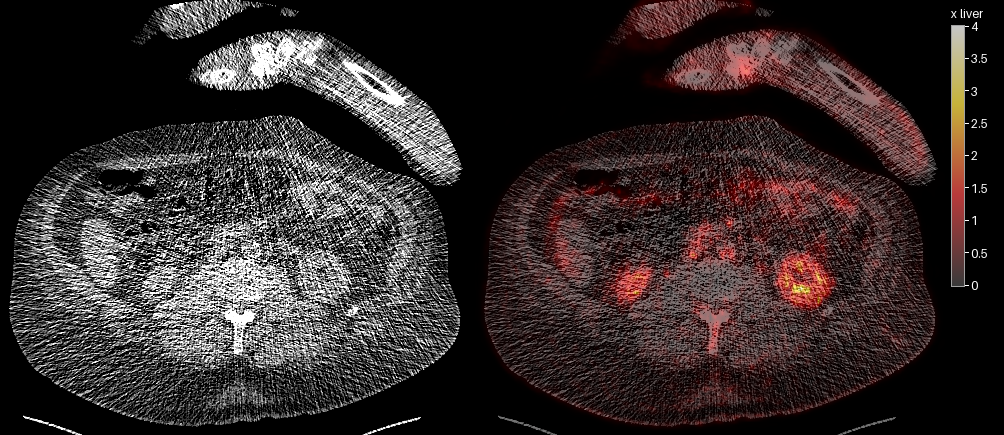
18F-FDG PET/CT, axial slice; left: CT; right: fused PET/CT.
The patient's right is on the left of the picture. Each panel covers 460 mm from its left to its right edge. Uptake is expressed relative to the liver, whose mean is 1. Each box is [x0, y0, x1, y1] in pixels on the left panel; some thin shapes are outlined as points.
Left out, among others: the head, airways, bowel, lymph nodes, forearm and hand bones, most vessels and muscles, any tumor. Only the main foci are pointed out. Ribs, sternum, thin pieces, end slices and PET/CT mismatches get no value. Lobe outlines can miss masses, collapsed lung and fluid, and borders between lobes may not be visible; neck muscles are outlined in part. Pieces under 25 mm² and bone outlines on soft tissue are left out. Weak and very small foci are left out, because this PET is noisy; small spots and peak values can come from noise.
Abdomen.
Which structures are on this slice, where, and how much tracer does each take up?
Left kidney, [298, 253, 349, 304], mean uptake 1.6 times the liver's. Right kidney, [139, 267, 177, 302], mean uptake 1.4 times the liver's. The liver is at [79, 217, 120, 289]. Aorta, [239, 242, 260, 259], mean uptake 1.0 times the liver's. The inferior vena cava is at [208, 248, 224, 259]. Left deep back muscles, [246, 318, 321, 366], mean uptake 0.2 times the liver's. Right deep back muscles [164, 320, 230, 365]: mean uptake 0.2 times the liver's. The left psoas is at [268, 267, 293, 308], mean uptake 0.3 times the liver's. The right psoas is at [177, 267, 213, 309], mean uptake 0.2 times the liver's. The vertebra is at [225, 310, 253, 353], mean uptake 0.6 times the liver's. The left rib is at [348, 306, 357, 316].
Increased uptake in or close to the left kidney lies at [317, 284, 335, 294], [322, 262, 326, 271] and [341, 273, 346, 283]; brightest of these: peak uptake 3.6 times the liver's mean.